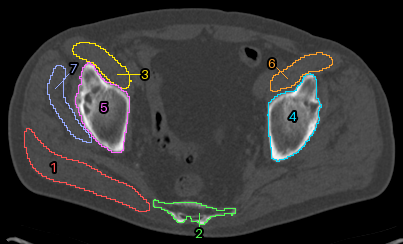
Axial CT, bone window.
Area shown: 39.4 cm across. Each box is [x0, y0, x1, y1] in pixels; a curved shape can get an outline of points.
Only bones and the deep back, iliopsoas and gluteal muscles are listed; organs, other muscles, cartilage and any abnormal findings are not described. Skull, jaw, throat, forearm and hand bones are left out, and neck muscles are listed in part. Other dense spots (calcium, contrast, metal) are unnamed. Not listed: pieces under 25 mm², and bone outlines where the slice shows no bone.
Pelvis.
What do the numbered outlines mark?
1: right gluteus maximus
2: sacrum
3: right iliopsoas
4: left ilium and acetabulum
5: right ilium and acetabulum
6: left iliopsoas
7: right gluteus minimus
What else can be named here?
Left gluteus maximus: [246, 160, 371, 218]
Left gluteus medius: [303, 83, 375, 168]
Right gluteus medius: [24, 69, 69, 151] and [82, 154, 91, 158]
Left gluteus minimus: outline 336,80 346,83 342,122 322,148 304,154 329,113